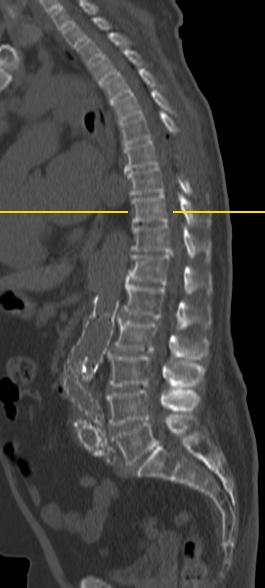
Sagittal CT along the spine; the yellow line, broken over the vertebra, marks the level of the next picture.
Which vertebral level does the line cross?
The line crosses the T10 vertebral body.
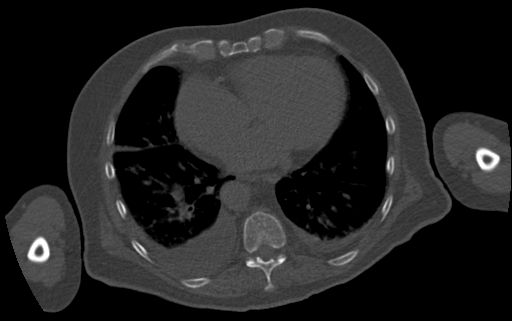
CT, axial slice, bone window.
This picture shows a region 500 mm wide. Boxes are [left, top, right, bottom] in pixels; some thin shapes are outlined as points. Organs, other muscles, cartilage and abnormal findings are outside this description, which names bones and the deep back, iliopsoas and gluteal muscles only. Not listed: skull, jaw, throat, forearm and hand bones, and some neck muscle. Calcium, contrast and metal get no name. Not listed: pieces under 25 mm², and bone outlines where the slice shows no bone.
T10 vertebra at [244, 211, 285, 252] and outline 255,258 263,261 283,258 282,263 270,270 270,287 266,287 269,284 268,278 259,266 246,264 246,261. Left 5th rib at [322, 37, 331, 43]. The left 6th rib is at [365, 74, 377, 95]. The left 7th rib is at [386, 117, 394, 133]. The left 8th rib is at [388, 157, 393, 175]. Left 9th rib at [380, 196, 391, 221]. Left 10th rib: [328, 251, 356, 264]. Right 5th rib: [143, 62, 151, 70]. Right 6th rib: [107, 122, 114, 144]. Right 7th rib: [106, 164, 114, 180]. The right 8th rib is at [117, 201, 125, 218]. The right 9th rib is at [132, 241, 153, 263]. Right 10th rib: [183, 278, 210, 287]. Sternum at [222, 41, 252, 55]. Left humerus: [475, 147, 500, 172]. Right humerus: [27, 235, 49, 263]. Left deep back muscles at [274, 262, 322, 286]. Right deep back muscles: [215, 270, 263, 292].